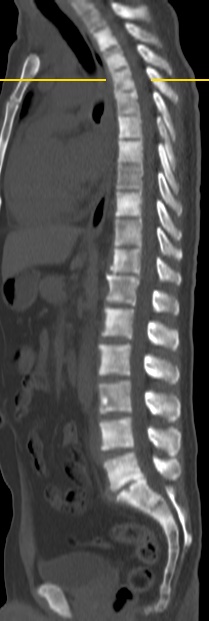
Sagittal CT along the spine; the yellow line, broken over the vertebra, marks the level of the next picture.
The line crosses the T4 vertebral body.
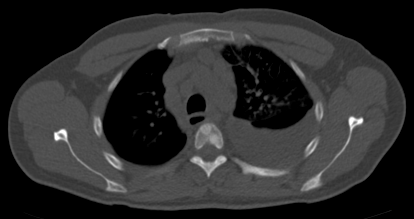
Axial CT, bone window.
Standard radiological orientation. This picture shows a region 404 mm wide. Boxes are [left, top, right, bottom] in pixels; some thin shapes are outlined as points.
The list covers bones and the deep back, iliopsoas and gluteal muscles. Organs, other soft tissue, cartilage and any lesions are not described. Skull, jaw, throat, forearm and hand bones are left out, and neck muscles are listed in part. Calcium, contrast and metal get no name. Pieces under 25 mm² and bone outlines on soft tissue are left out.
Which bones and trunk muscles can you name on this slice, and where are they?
| Structure | Location |
|---|---|
| T4 vertebra | [195, 123, 223, 148] and [190, 157, 226, 174] |
| left 2nd rib | [291, 61, 304, 80] |
| left 3rd rib | [316, 103, 322, 120] |
| left 4th rib | [305, 138, 318, 157] |
| left 5th rib | outline 235,159 255,167 285,170 286,173 277,176 246,173 |
| right 1st rib | [157, 41, 164, 48] |
| right 2nd rib | [108, 72, 121, 91] |
| right 3rd rib | [94, 117, 101, 136] |
| right 4th rib | [105, 152, 122, 170] |
| sternum | [178, 27, 234, 45] |
| left scapula | outline 350,116 361,117 362,123 352,130 343,151 321,175 320,184 302,190 303,184 322,170 343,147 349,134 |
| right scapula | outline 62,128 66,130 68,142 81,161 121,184 125,190 108,190 105,180 78,161 64,141 56,141 54,132 |
| left deep back muscles | [214, 164, 247, 188] |
| right deep back muscles | [171, 166, 204, 188] |